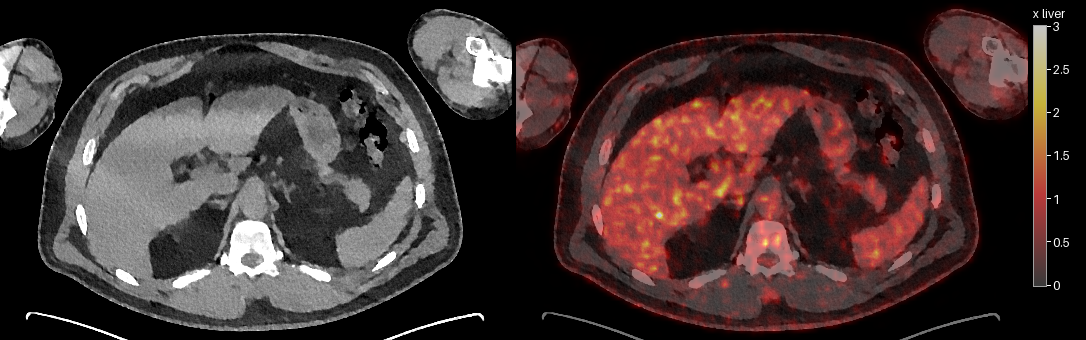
18F-FDG PET/CT, axial view; left: CT; right: fused PET/CT.
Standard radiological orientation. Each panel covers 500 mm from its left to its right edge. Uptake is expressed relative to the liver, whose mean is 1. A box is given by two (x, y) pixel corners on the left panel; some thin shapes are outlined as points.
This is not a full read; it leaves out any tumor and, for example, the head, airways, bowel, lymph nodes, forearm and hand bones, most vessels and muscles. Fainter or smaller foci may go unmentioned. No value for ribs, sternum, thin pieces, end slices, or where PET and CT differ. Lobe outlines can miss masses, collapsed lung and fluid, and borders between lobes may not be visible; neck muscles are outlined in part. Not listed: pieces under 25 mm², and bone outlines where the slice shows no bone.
Abdomen.
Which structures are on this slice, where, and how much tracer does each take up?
Outlined structures:
- Left adrenal gland: (276, 180)-(294, 201)
- Right adrenal gland: (209, 199)-(226, 209)
- Left kidney: (313, 208)-(323, 213)
- Liver: (86, 88)-(280, 276) and (230, 157)-(249, 172) and (276, 88)-(294, 99); mean uptake on this slice 1.0 times the whole liver's mean
- Pancreas: outline (316, 163) (326, 163) (336, 173) (348, 177) (361, 177) (369, 186) (369, 207) (361, 209) (340, 185) (319, 175); mean uptake 0.8 times the liver's
- Spleen: (338, 177)-(412, 267); mean uptake 0.9 times the liver's
- Stomach: (288, 96)-(340, 162); mean uptake 0.7 times the liver's
- Aorta: (242, 190)-(266, 218); mean uptake 0.9 times the liver's
- Inferior vena cava: (212, 173)-(237, 193); mean uptake 0.7 times the liver's
- Portal and splenic vein: (192, 163)-(217, 176) and (314, 173)-(331, 184)
- Left deep back muscles: (258, 271)-(345, 308); mean uptake 0.2 times the liver's
- Right deep back muscles: (172, 274)-(248, 314); mean uptake 0.2 times the liver's
- Left humerus: (477, 82)-(490, 86)
- Right humerus: (0, 90)-(14, 132)
- Vertebra: (229, 220)-(277, 276); mean uptake 0.8 times the liver's
- Right ribs: (83, 138)-(94, 163) and (77, 204)-(85, 233) and (217, 255)-(227, 266) and outline (212, 267) (215, 268) (211, 273) (182, 287) (172, 285) (178, 278) and (115, 269)-(137, 284)
- Left ribs: (408, 129)-(417, 151) and (417, 184)-(424, 207) and (374, 252)-(394, 270) and (277, 252)-(283, 261) and (290, 264)-(330, 280)